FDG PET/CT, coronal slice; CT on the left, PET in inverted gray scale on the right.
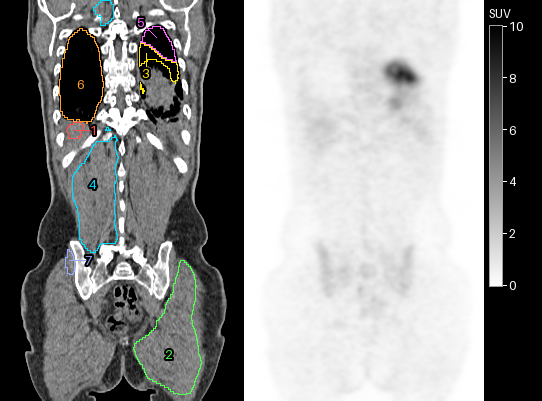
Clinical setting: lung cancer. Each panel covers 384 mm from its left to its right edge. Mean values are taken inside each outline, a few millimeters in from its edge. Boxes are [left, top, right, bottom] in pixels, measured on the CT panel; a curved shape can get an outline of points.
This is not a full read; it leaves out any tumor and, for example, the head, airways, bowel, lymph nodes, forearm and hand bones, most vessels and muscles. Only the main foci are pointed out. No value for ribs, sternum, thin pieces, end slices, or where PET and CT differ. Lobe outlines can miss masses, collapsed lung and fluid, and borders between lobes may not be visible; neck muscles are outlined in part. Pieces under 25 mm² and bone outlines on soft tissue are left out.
The plane lies in the back part of the trunk.
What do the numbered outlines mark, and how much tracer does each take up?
1: liver
2: left gluteus maximus, SUVmean about 0.6
3: left lower lobe
4: right deep back muscles, SUVmean about 0.7
5: left upper lobe, SUVmean about 0.7
6: right lower lobe, SUVmean about 0.8
7: right gluteus medius, SUVmean about 0.6
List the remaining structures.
Left deep back muscles: [126, 133, 172, 250] and [119, 0, 137, 23] and [135, 127, 144, 134]; SUVmean about 0.8
Right gluteus maximus: [46, 260, 113, 396]; SUVmean about 0.6
Left gluteus medius: [170, 251, 179, 274]
Left ilium: [152, 242, 171, 297]; SUVmean about 1.8
Right ilium: [70, 240, 92, 299]; SUVmean about 1.9
Sacrum: [92, 253, 152, 291] and [125, 251, 128, 256]; SUVmean about 1.6
Left scapula: outline 160,0 167,6 170,4 176,7 190,6 194,0 197,0 188,9 187,13 186,25 189,44 185,55 184,47 187,40 187,32 184,29 184,11 178,8 177,12 172,16 170,9 163,8
Right scapula: outline 38,0 44,0 48,12 53,17 66,15 70,12 71,4 74,6 71,14 66,16 65,20 61,18 55,22 55,33 50,55 49,45 53,35 53,22 41,10
Vertebrae (parts of 15 levels): [114, 0, 116, 5] and [114, 7, 118, 18] and [133, 13, 138, 18] and [96, 17, 100, 21] and [107, 21, 125, 31] and [101, 30, 134, 42] and [123, 41, 127, 59] and [107, 43, 114, 63] and [107, 64, 128, 80] and [122, 79, 129, 91] and [109, 81, 117, 93] and [126, 96, 130, 106] and [111, 97, 114, 106] and [102, 109, 139, 134] and [103, 133, 110, 140] and [137, 137, 139, 141] and [119, 141, 124, 155] and [118, 163, 124, 175] and [120, 182, 122, 188] and [120, 201, 124, 209] and [119, 217, 122, 231] and [118, 238, 124, 256] and [100, 244, 116, 254] and [129, 247, 138, 252]; SUVmean about 1.3
Right ribs: [88, 28, 100, 35] and [60, 30, 72, 38] and [101, 43, 107, 53] and [57, 47, 64, 55] and [103, 58, 107, 70] and [54, 64, 59, 76] and [105, 77, 108, 87] and [53, 86, 58, 98] and [104, 92, 110, 102] and [96, 109, 105, 121] and [53, 111, 59, 123] and outline 95,131 99,131 98,136 93,141 91,141 89,145 81,147 83,142 and [57, 133, 63, 145] and [64, 150, 76, 166]
Left ribs: [151, 9, 162, 14] and [159, 21, 174, 29] and [134, 22, 151, 33] and [173, 39, 179, 50] and [128, 43, 136, 53] and [128, 58, 133, 68] and [178, 58, 184, 70] and [130, 75, 134, 85] and [181, 81, 186, 93] and [131, 92, 137, 102] and [183, 105, 188, 119] and [136, 109, 146, 119] and [181, 129, 188, 143] and [147, 133, 161, 149] and [173, 157, 185, 171]
Increased uptake in the chest, left of the midline, next to the left lower lobe covers [137, 60, 175, 100] (peak SUV 8.6 in this picture).